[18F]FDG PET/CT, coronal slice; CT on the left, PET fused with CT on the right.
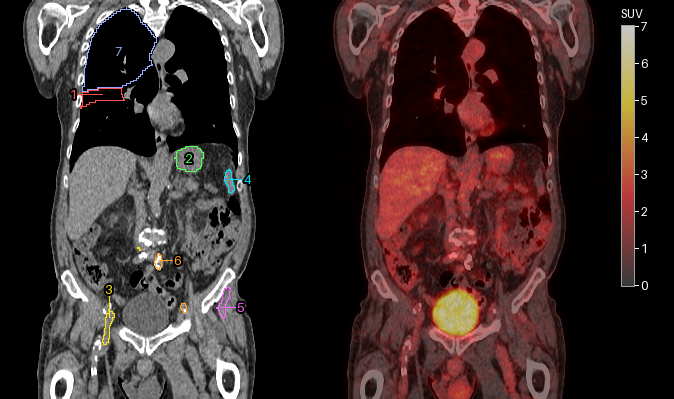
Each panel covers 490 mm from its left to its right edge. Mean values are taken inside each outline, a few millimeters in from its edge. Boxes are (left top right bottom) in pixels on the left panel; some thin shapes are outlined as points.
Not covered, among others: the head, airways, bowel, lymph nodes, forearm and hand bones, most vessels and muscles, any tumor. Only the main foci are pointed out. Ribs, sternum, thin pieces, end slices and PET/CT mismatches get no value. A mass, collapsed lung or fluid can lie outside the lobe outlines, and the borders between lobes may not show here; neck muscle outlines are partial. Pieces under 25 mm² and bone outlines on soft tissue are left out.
The plane lies in the middle of the trunk.
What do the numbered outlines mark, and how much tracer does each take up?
1: right middle lobe, SUVmean 0.3
2: stomach, SUVmean 2.3
3: right iliac or femoral vein
4: spleen
5: left gluteus minimus
6: left iliac or femoral artery
7: right upper lobe, SUVmean 0.4
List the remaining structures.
Left adrenal gland: (174 174 180 188)
Right adrenal gland: (131 169 137 184)
Urinary bladder: (123 296 167 336); peak SUV 6.7 in this picture
Liver: (66 146 135 239); SUVmean 2.5
Left lower lobe: (167 86 236 166) and (165 64 177 72); SUVmean 0.4
Right lower lobe: (70 101 154 168) and (122 66 157 104); SUVmean 0.4
Left upper lobe: (165 6 227 102); SUVmean 0.4
Pancreas: (184 178 197 190); SUVmean 1.7
Left atrium: (143 96 175 125); SUVmean 1.9
Aorta: (148 146 168 213) and (155 39 175 63); SUVmean 2.0
Right iliac artery: (132 251 147 263)
Right femoral artery: (93 339 100 351)
Right external iliac or femoral artery: (103 303 110 314)
Left external iliac or femoral vein: (176 309 183 323)
Left iliac vein: (148 253 153 259)
Inferior vena cava: (133 189 145 228)
Pulmonary artery: (176 69 187 80)
Left iliopsoas: outline 216,277 218,277 217,284 201,300 200,312 203,315 203,327 197,329 188,316 188,298 190,294 195,294 206,288 and (200 333 215 366); SUVmean 0.7
Right iliopsoas: (79 287 102 347); SUVmean 0.8
Left hip bone: outline 183,320 189,320 187,331 178,332 172,338 163,340 148,355 146,337 162,332 168,326 177,328; SUVmean 1.6
Left ilium: outline 226,268 230,268 234,276 223,288 217,301 212,302 207,307 206,312 202,312 204,298 218,284; SUVmean 1.1
Right ilium: (61 270 83 297); SUVmean 1.0
Right pubic bone: (120 328 143 353); SUVmean 1.5
Left femur: (216 358 239 398); SUVmean 0.5
Right femur: (50 369 72 398); SUVmean 0.3
Left humerus: (240 0 267 57); SUVmean 0.5
Right humerus: (38 2 67 55); SUVmean 0.4
Left scapula: (212 0 241 23); SUVmean 1.1
Right scapula: (65 4 87 27); SUVmean 0.8
Vertebrae (parts of five levels): (140 0 149 3) and (157 0 166 1) and (141 0 168 21) and (148 22 163 35) and (158 230 161 233) and (141 238 150 244); SUVmean 1.8
Right ribs: (129 4 142 14) and (96 13 110 23) and (85 28 92 38) and (82 43 87 51) and (80 56 85 66) and (78 75 83 85) and (76 96 81 108) and (72 120 79 132) and (66 144 70 156) and (64 176 67 186)
Left ribs: outline 177,0 190,2 191,4 198,4 199,6 206,9 206,12 202,12 201,10 197,10 196,8 187,5 171,6 171,4 and (213 19 220 29) and (221 36 227 46) and (224 52 229 61) and (227 73 232 83) and (230 96 234 108) and (233 124 238 136) and (237 152 240 164) and (237 180 242 190)